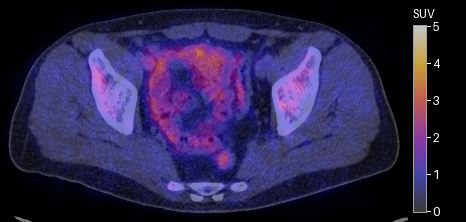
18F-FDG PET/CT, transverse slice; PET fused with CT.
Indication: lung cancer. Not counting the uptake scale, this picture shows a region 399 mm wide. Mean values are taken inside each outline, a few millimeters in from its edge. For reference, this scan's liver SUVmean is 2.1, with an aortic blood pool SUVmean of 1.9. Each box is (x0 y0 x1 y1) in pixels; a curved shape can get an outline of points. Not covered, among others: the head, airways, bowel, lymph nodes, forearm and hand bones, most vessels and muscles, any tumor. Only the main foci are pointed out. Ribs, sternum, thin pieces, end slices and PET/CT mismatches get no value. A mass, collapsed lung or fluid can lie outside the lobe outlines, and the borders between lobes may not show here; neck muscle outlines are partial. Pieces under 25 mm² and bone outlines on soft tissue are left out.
Pelvic level.
Outlined structures:
Left external iliac artery: (264 53 272 60)
Right external iliac artery: (136 50 143 58)
Left external iliac vein: (255 59 266 77)
Right external iliac vein: (141 55 154 69)
Left gluteus maximus: outline 373,125 368,148 355,160 309,169 266,191 253,189 253,181 262,172 290,153 341,133 369,129; SUVmean about 0.5
Right gluteus maximus: outline 36,122 65,135 108,144 135,156 157,172 165,182 165,191 153,191 141,181 111,169 52,157 39,145; SUVmean about 0.5
Left gluteus medius: (310 53 374 137); SUVmean about 0.7
Right gluteus medius: (35 58 81 134); SUVmean about 0.6
Left gluteus minimus: (306 53 335 129); SUVmean about 0.7
Right gluteus minimus: (67 55 103 123); SUVmean about 0.7
Left iliopsoas: (266 35 325 78); SUVmean about 0.7
Right iliopsoas: (82 38 141 81); SUVmean about 0.8
Left ilium: (273 48 321 134); SUVmean about 1.4
Right ilium: (88 49 136 134); SUVmean about 1.3
Sacrum: (188 183 224 200) and (168 183 183 189) and (231 183 245 191); SUVmean about 0.8